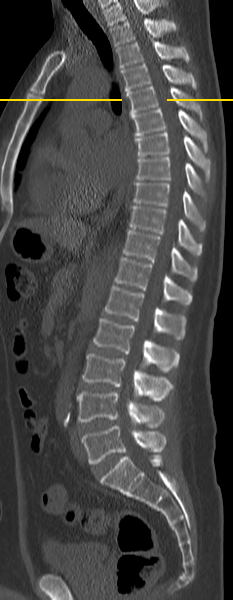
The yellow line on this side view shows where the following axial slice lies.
The slice is at T5.
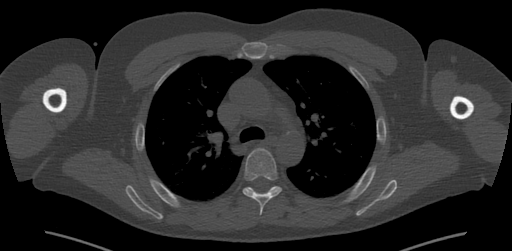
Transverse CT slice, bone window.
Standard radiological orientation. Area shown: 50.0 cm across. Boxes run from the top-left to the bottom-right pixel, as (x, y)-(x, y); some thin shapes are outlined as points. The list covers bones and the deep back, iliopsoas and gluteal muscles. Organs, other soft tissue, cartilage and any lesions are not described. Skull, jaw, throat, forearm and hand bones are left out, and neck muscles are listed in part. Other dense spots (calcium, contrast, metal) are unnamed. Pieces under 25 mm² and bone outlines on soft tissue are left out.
T5 vertebra at (244, 148)-(276, 179) and outline (274, 186) (279, 186) (279, 193) (267, 200) (260, 213) (260, 203) (243, 193) (244, 188) (251, 188) (255, 192) (267, 192). Left 3rd rib: (349, 68)-(368, 90). The left 4th rib is at (377, 119)-(385, 144). Left 5th rib: outline (372, 166) (374, 168) (373, 176) (367, 187) (356, 198) (341, 202) (349, 196) (361, 176). Right 3rd rib at (154, 65)-(179, 91). Right 4th rib: (135, 123)-(143, 150). The right 5th rib is at outline (151, 180) (168, 189) (176, 197) (180, 207) (175, 207) (164, 201) (155, 191). The sternum is at (241, 42)-(270, 58). Left humerus: (449, 95)-(474, 119). Right humerus at (42, 87)-(67, 112). Left scapula: outline (392, 179) (397, 184) (395, 190) (388, 197) (375, 202) (358, 215) (357, 211) (375, 199). The right scapula is at outline (128, 185) (162, 217) (157, 218) (139, 208) (125, 190). Left deep back muscles at (266, 197)-(299, 221). Right deep back muscles at (223, 199)-(257, 222).